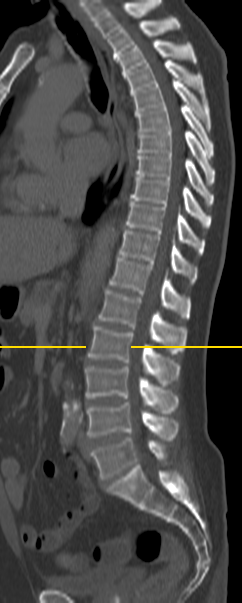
The yellow line on this side view shows where the following axial slice lies.
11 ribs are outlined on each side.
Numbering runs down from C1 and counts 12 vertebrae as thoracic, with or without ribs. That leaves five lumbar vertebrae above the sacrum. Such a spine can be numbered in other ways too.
The line runs through the body of L2.
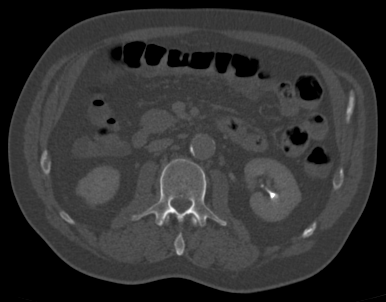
Axial CT, bone window.
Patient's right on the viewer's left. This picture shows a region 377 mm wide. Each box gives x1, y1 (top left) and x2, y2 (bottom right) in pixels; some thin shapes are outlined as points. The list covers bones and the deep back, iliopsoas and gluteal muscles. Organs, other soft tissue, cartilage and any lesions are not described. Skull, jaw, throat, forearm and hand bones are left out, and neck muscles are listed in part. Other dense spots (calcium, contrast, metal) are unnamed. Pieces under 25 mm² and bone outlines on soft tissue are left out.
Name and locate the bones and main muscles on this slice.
| Structure | Location |
|---|---|
| part of L1 | x1=174 y1=234 x2=183 y2=255 |
| L2 vertebra | x1=132 y1=159 x2=225 y2=226 |
| left 10th rib | x1=333 y1=168 x2=342 y2=188 |
| left 11th rib | x1=303 y1=222 x2=315 y2=236 |
| right 10th rib | x1=40 y1=149 x2=50 y2=173 |
| right 11th rib | x1=60 y1=211 x2=73 y2=222 |
| left deep back muscles | x1=188 y1=225 x2=252 y2=268 |
| right deep back muscles | x1=103 y1=220 x2=172 y2=259 |
| left psoas | x1=211 y1=171 x2=227 y2=212 |
| right psoas | x1=134 y1=163 x2=155 y2=207 |